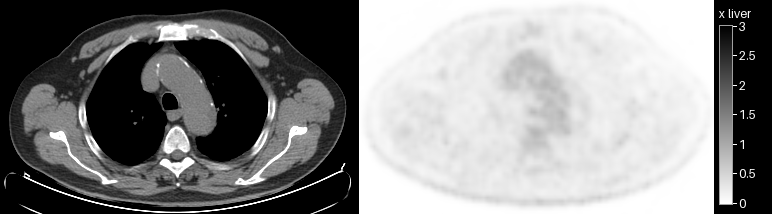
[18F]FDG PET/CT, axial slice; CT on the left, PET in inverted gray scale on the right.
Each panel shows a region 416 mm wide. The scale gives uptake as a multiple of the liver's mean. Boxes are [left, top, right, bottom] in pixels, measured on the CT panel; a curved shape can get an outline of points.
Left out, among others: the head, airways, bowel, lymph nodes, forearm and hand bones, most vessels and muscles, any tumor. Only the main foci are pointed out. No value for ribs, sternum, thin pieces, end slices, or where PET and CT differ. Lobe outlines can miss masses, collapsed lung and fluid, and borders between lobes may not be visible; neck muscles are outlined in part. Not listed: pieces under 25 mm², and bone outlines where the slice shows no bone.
Thoracic level.
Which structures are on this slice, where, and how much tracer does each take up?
Outlined structures:
Left upper lobe: [176, 41, 267, 160]; mean uptake 0.2 times the liver's
Right upper lobe: [86, 43, 166, 164]; mean uptake 0.3 times the liver's
Aorta: [159, 55, 216, 133]; mean uptake 0.7 times the liver's
Left deep back muscles: [182, 166, 207, 183]; mean uptake 0.3 times the liver's
Right deep back muscles: [146, 167, 173, 184]; mean uptake 0.3 times the liver's
Left scapula: outline 293,126 305,127 306,130 301,134 295,134 290,139 286,150 264,169 261,174 263,179 252,183 237,183 239,178 245,180 253,176 286,147 290,129
Right scapula: outline 59,131 64,133 73,156 83,165 108,180 115,180 115,182 103,183 97,174 77,162 69,154 65,143 50,135 51,132
Sternum: [159, 24, 187, 40]
Vertebra: [164, 126, 189, 153] and [160, 159, 193, 175]; mean uptake 0.7 times the liver's
Right ribs: [107, 49, 118, 62] and [79, 106, 85, 126] and [86, 136, 99, 157]
Left ribs: [223, 39, 246, 61] and [268, 99, 274, 119] and [253, 131, 266, 154] and [214, 165, 228, 168]